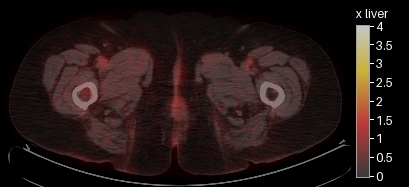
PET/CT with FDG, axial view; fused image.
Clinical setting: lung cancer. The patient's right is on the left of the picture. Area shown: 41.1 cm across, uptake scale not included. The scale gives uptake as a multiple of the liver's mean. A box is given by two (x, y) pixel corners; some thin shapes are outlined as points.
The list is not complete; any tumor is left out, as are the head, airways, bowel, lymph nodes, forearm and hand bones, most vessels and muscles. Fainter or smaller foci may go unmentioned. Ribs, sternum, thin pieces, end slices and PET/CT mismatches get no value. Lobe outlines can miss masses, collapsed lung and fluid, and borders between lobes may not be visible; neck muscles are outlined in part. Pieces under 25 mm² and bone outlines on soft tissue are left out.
Level of the upper thighs, below the pelvic bones.
| Structure | Location | Uptake |
|---|---|---|
| left gluteus maximus | (226, 114)-(267, 148) | about 0.3 x liver |
| right gluteus maximus | (86, 120)-(126, 151) | about 0.3 x liver |
| left femur | (260, 81)-(284, 107) | about 0.2 x liver |
| right femur | (72, 82)-(97, 109) | about 0.5 x liver |